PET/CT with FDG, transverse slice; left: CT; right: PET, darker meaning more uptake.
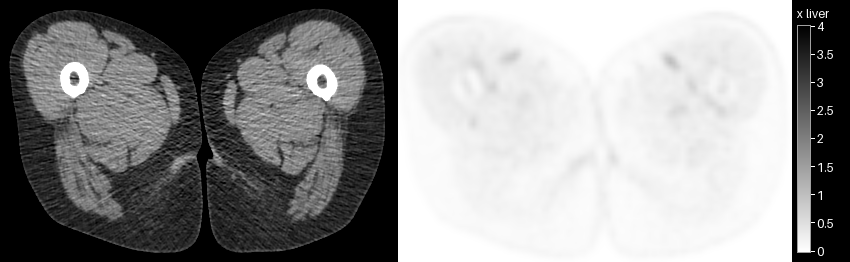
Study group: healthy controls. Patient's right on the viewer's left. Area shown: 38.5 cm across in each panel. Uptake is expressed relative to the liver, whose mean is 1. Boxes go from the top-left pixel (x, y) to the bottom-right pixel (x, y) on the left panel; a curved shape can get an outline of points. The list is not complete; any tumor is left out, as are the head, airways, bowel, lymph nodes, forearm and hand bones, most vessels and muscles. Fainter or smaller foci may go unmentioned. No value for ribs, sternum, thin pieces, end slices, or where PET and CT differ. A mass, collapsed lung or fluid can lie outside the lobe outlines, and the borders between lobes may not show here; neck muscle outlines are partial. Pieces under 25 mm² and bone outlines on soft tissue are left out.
Upper thighs.
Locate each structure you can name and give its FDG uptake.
On this slice:
Left gluteus maximus: (311, 139) to (341, 203); mean uptake 0.2 times the liver's
Right gluteus maximus: (64, 150) to (113, 211); mean uptake 0.2 times the liver's
Left femur: (307, 64) to (336, 100); mean uptake 0.3 times the liver's
Right femur: (60, 61) to (88, 97); mean uptake 0.3 times the liver's